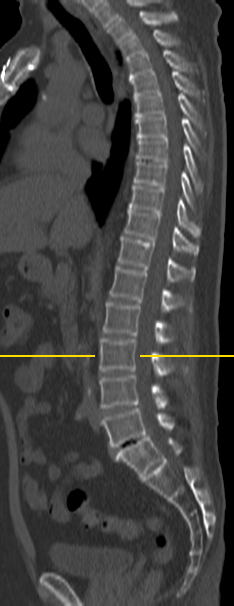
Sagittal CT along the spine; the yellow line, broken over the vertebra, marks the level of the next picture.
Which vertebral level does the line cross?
The line crosses the L3 vertebral body.
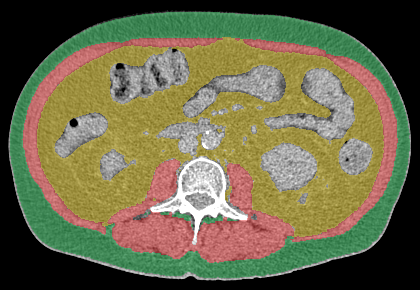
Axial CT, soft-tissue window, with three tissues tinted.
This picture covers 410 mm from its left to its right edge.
Tissue areas on this L3 slice:
Red: skeletal muscle, 158 cm²
Green: subcutaneous fat, 197 cm²
Yellow: visceral fat, 314 cm²